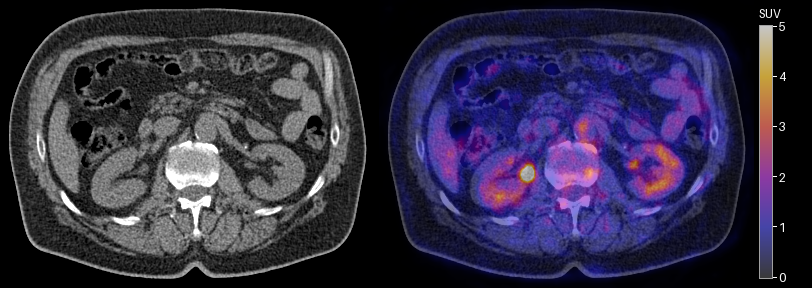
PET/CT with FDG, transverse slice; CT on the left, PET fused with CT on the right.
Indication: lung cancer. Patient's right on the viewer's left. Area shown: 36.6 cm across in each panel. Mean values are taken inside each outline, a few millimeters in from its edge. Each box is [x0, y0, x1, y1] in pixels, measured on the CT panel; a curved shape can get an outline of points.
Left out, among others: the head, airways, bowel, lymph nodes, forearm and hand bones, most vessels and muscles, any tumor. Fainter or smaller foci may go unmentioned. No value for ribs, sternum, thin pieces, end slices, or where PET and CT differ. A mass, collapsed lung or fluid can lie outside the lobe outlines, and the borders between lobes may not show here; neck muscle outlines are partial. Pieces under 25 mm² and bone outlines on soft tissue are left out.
Abdomen.
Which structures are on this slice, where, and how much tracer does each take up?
| Structure | Location | Uptake |
|---|---|---|
| left kidney | [248, 144, 304, 200] | SUVmean 2.5 |
| right kidney | [91, 147, 145, 207] | SUVmean 1.8 |
| liver | [48, 99, 79, 192] | SUVmean 1.6 |
| pancreas | [152, 93, 188, 112] | - |
| aorta | [194, 114, 216, 140] | SUVmean 2.3 |
| inferior vena cava | [154, 116, 179, 137] | SUVmean 1.1 |
| left deep back muscles | [202, 205, 267, 249] | SUVmean 0.9 |
| right deep back muscles | [112, 213, 190, 252] | SUVmean 0.9 |
| left psoas | [220, 165, 239, 192] | SUVmean 1.0 |
| right psoas | [152, 167, 167, 197] | SUVmean 1.3 |
| vertebrae (parts of two levels) | [179, 141, 217, 152] and [166, 169, 217, 188] and outline 206,196 209,198 209,205 203,205 198,209 197,229 200,234 195,235 193,234 195,219 192,209 183,208 179,199 195,203 | - |
| right ribs | [37, 133, 44, 158] and [60, 190, 79, 212] and [112, 216, 137, 223] | - |
| left ribs | [331, 124, 338, 144] and [309, 176, 324, 195] and [255, 207, 281, 214] | - |
Increased uptake in or close to the right kidney lies at [141, 165, 155, 181]; peak above SUV 5, the top of the scale.